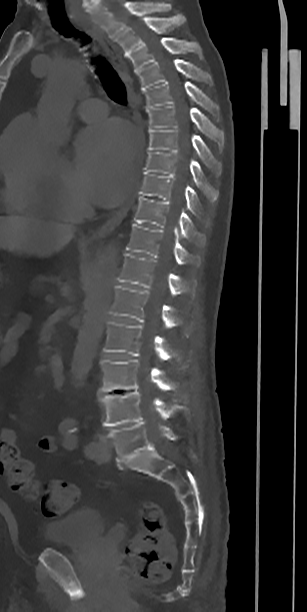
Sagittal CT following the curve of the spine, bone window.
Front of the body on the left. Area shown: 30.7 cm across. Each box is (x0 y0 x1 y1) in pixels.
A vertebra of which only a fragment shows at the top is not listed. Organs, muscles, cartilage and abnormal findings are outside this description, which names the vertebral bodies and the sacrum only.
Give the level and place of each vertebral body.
The C7 vertebra is at (89 0 104 20) (cut by the top edge). T1 at (101 14 122 34). T2: (118 30 138 51). T3 at (130 46 150 68). T4 at (139 65 161 85). The T5 vertebra is at (146 85 170 105). T6 at (150 106 175 127). The T7 vertebra is at (150 130 176 151). T8 at (147 152 178 174). T9: (141 174 172 199). T10: (135 199 168 225). The T11 vertebra is at (129 226 161 255). T12: (120 256 153 287). The L1 vertebra is at (110 286 146 318). The L2 vertebra is at (105 323 140 355). The L3 vertebra is at (102 360 137 391). L4 at (104 393 140 425). L5: (110 424 146 456). The sacrum and coccyx are at (117 444 203 601).